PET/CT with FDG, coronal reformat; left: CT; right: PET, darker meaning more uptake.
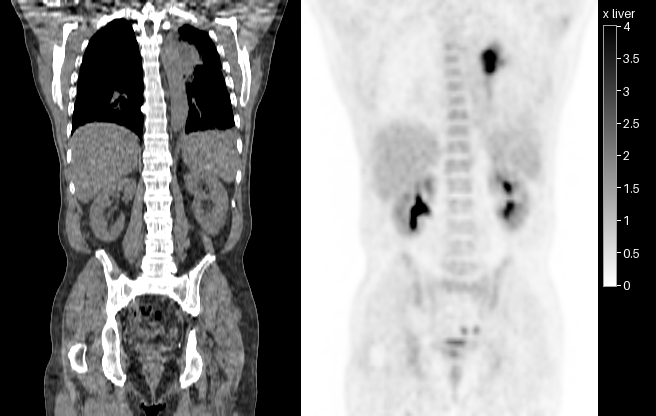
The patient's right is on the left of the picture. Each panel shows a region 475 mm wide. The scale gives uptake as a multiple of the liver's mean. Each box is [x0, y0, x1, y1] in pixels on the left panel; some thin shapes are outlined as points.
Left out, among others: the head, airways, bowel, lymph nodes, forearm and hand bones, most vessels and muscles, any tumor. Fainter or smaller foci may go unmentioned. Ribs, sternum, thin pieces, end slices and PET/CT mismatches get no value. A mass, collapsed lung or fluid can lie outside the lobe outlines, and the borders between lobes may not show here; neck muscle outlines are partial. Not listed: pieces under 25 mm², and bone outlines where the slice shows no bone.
The plane lies in the back part of the trunk.
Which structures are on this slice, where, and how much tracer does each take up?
[{"structure": "right adrenal gland", "location": "[135, 166, 137, 171]"}, {"structure": "left kidney", "location": "[184, 172, 227, 234]", "uptake": "mean uptake 1.4 times the liver's"}, {"structure": "right kidney", "location": "[90, 178, 136, 240]", "uptake": "mean uptake 1.4 times the liver's"}, {"structure": "liver", "location": "[72, 122, 137, 202]", "uptake": "here 1.0 times the whole liver's mean"}, {"structure": "left lower lobe", "location": "[187, 69, 232, 127]", "uptake": "mean uptake 0.5 times the liver's"}, {"structure": "right lower lobe", "location": "[72, 63, 142, 133]", "uptake": "mean uptake 0.3 times the liver's"}, {"structure": "left upper lobe", "location": "outline 184,25 188,25 189,28 197,28 198,31 203,31 204,34 207,34 217,53 218,68 210,68 210,66 214,65 214,59 203,49 199,40 195,40 194,37 187,37 186,33 181,33 181,28"}, {"structure": "right upper lobe", "location": "[80, 19, 139, 80]", "uptake": "mean uptake 0.3 times the liver's"}, {"structure": "spleen", "location": "[183, 134, 236, 184]", "uptake": "mean uptake 1.0 times the liver's"}, {"structure": "aorta", "location": "[162, 47, 187, 130]", "uptake": "mean uptake 0.8 times the liver's"}, {"structure": "left deep back muscles", "location": "[154, 0, 168, 12]"}, {"structure": "right deep back muscles", "location": "[127, 0, 142, 8]"}, {"structure": "left gluteus maximus", "location": "[215, 313, 242, 412]", "uptake": "mean uptake 0.4 times the liver's"}, {"structure": "left gluteus medius", "location": "[201, 266, 227, 327]", "uptake": "mean uptake 0.4 times the liver's"}, {"structure": "right gluteus medius", "location": "[67, 256, 102, 340]", "uptake": "mean uptake 0.5 times the liver's"}, {"structure": "left psoas", "location": "[173, 185, 188, 252]", "uptake": "mean uptake 0.3 times the liver's"}, {"structure": "right psoas", "location": "[123, 181, 142, 262]", "uptake": "mean uptake 0.3 times the liver's"}, {"structure": "right iliacus", "location": "[110, 260, 117, 271]"}, {"structure": "left hip bone", "location": "[179, 328, 202, 387]", "uptake": "mean uptake 0.7 times the liver's"}, {"structure": "left ilium", "location": "outline 207,253 215,256 215,259 206,266 199,278 199,309 197,315 192,315 191,312 187,312 184,309 189,293 189,272 192,272 193,269 200,265", "uptake": "mean uptake 0.9 times the liver's"}, {"structure": "right hip bone", "location": "[96, 250, 125, 387]", "uptake": "mean uptake 0.9 times the liver's"}, {"structure": "sacrum", "location": "[121, 275, 188, 309]", "uptake": "mean uptake 1.0 times the liver's"}, {"structure": "right clavicle", "location": "[69, 0, 77, 2]"}, {"structure": "right femur", "location": "[68, 344, 86, 374]", "uptake": "mean uptake 0.2 times the liver's"}, {"structure": "left scapula", "location": "outline 231,16 235,16 238,46 241,50 245,47 248,56 250,83 248,99 244,105 241,105 240,102 243,78 238,65 238,50 234,34 228,24 219,24 217,21 217,19 230,19"}, {"structure": "right scapula", "location": "outline 64,22 77,22 77,27 70,30 66,38 59,78 59,105 53,99 53,50 54,47 61,46 and [44, 0, 59, 8]", "uptake": "mean uptake 0.4 times the liver's"}, {"structure": "vertebrae (parts of 17 levels)", "location": "[143, 3, 153, 12] and [127, 9, 146, 21] and [150, 9, 170, 21] and [138, 22, 147, 40] and [151, 22, 158, 40] and [141, 38, 158, 52] and [142, 53, 158, 65] and [143, 66, 159, 77] and [144, 78, 162, 93] and [145, 94, 164, 105] and [145, 106, 166, 121] and [144, 122, 167, 137] and [143, 138, 169, 155] and [143, 160, 171, 174] and [144, 178, 169, 196] and [144, 197, 171, 215] and [146, 219, 171, 237] and [144, 238, 172, 259] and [142, 260, 176, 277]", "uptake": "mean uptake 1.0 times the liver's"}, {"structure": "right ribs", "location": "outline 119,9 126,9 127,18 112,18 111,21 107,21 106,24 101,24 100,27 97,27 100,19 107,19 108,16 113,16 114,13 119,12 and [133, 25, 138, 30] and [138, 38, 140, 43] and [82, 41, 87, 49] and [76, 56, 80, 65] and [71, 75, 76, 83] and [69, 88, 75, 99] and [69, 103, 73, 115] and [67, 125, 70, 137] and [67, 150, 70, 162] and [69, 181, 73, 193]"}, {"structure": "left ribs", "location": "[173, 6, 195, 21] and [162, 22, 169, 30] and [210, 31, 216, 40] and [159, 34, 161, 43] and [217, 47, 224, 55] and [223, 63, 229, 71] and [226, 78, 232, 87] and [230, 94, 235, 105] and [235, 116, 239, 127] and [237, 141, 241, 152] and [237, 172, 240, 180] and [233, 200, 234, 205]"}]
On PET there is increased uptake at [197, 175, 211, 193] and [200, 200, 215, 221], in or next to the left kidney (highest among them: peak over 4 x liver, where the scale ends). On PET there is increased uptake at [108, 191, 128, 230] and [125, 181, 127, 187], in or next to the right kidney (highest among them: peak over 4 x liver, where the scale ends).
A focus of increased uptake lies in the chest, left of the midline, next to the aorta, at [180, 44, 203, 77]; peak over 4 x liver, where the scale ends.
Further areas of uptake in the abdomen or pelvis: [149, 341, 161, 343]; peak uptake 2.4 times the liver's mean.